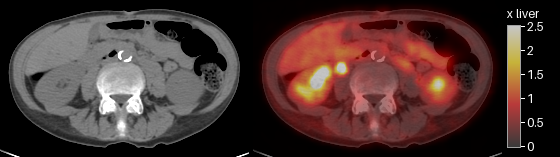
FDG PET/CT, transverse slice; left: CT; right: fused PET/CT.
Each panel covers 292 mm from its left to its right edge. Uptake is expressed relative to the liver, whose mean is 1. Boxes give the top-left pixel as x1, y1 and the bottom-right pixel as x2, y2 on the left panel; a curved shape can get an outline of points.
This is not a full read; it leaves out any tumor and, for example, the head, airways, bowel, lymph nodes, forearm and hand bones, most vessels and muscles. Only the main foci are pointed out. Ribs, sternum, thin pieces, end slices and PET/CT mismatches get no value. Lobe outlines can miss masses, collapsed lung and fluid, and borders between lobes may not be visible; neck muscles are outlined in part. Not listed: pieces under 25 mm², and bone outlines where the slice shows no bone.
The slice passes through the abdomen.
[{"structure": "gallbladder", "location": "x1=91 y1=28 x2=96 y2=38"}, {"structure": "left kidney", "location": "x1=168 y1=71 x2=202 y2=103", "uptake": "about 1.4 x liver"}, {"structure": "right kidney", "location": "x1=34 y1=67 x2=77 y2=103", "uptake": "about 1.7 x liver"}, {"structure": "liver", "location": "x1=27 y1=23 x2=87 y2=74", "uptake": "here 1.0 times the whole liver's mean"}, {"structure": "stomach with its contents", "location": "x1=124 y1=21 x2=154 y2=40"}, {"structure": "aorta", "location": "x1=118 y1=49 x2=131 y2=59"}, {"structure": "left paraspinal muscles", "location": "x1=129 y1=110 x2=171 y2=140", "uptake": "about 0.3 x liver"}, {"structure": "right paraspinal muscles", "location": "x1=72 y1=113 x2=116 y2=139", "uptake": "about 0.4 x liver"}, {"structure": "left psoas muscle", "location": "x1=146 y1=66 x2=164 y2=96", "uptake": "about 0.4 x liver"}, {"structure": "right psoas muscle", "location": "x1=82 y1=68 x2=95 y2=99", "uptake": "about 0.4 x liver away from the focus"}, {"structure": "vertebrae (parts of two levels)", "location": "x1=97 y1=73 x2=142 y2=113 and x1=106 y1=104 x2=115 y2=111 and x1=126 y1=104 x2=136 y2=112 and x1=118 y1=122 x2=124 y2=128"}]
On PET there is increased uptake at x1=181 y1=80 x2=189 y2=89, in or next to the left kidney (peak above the display maximum of 2.5 x liver). On PET there is increased uptake at x1=46 y1=88 x2=55 y2=92 and x1=57 y1=67 x2=76 y2=89, in or next to the right kidney (brightest of these: peak above the display maximum of 2.5 x liver).
There is a focus of increased uptake over the right psoas muscle (peak above the display maximum of 2.5 x liver), at x1=84 y1=63 x2=92 y2=72.